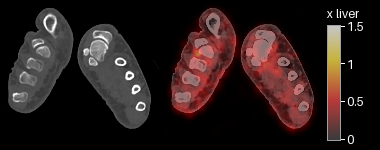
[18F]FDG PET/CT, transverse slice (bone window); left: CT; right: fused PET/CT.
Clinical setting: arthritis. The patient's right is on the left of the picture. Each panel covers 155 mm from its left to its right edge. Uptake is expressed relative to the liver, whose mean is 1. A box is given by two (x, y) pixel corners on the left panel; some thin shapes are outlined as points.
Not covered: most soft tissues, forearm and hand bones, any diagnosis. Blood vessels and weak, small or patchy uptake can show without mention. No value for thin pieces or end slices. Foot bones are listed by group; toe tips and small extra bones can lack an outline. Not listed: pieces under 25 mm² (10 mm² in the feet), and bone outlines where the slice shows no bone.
Ankle or foot level.
Structures:
- Left metatarsal bones: (83, 38)-(108, 64) and (125, 71)-(141, 95) and (114, 56)-(127, 66) and (135, 101)-(145, 112); mean uptake 0.2 times the liver's
- Right metatarsal bones: (19, 42)-(50, 84) and (13, 88)-(25, 103); mean uptake 0.3 times the liver's
- Left toe bones: (92, 30)-(111, 40)
- Right toe bones: (43, 13)-(58, 38) and (33, 39)-(42, 46)